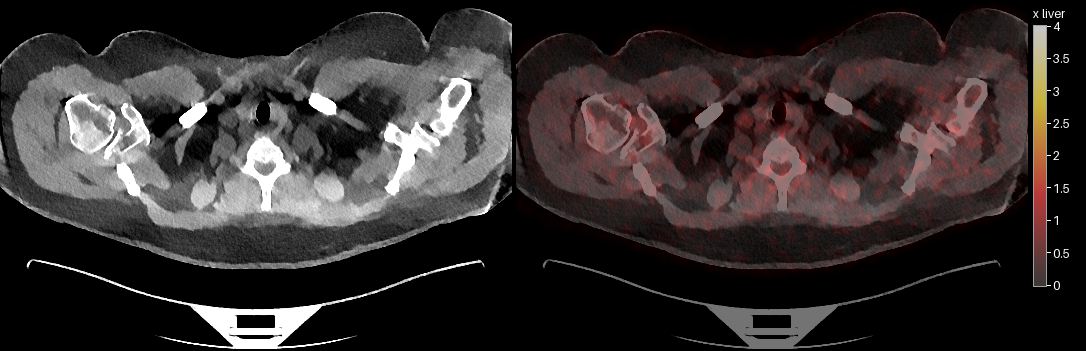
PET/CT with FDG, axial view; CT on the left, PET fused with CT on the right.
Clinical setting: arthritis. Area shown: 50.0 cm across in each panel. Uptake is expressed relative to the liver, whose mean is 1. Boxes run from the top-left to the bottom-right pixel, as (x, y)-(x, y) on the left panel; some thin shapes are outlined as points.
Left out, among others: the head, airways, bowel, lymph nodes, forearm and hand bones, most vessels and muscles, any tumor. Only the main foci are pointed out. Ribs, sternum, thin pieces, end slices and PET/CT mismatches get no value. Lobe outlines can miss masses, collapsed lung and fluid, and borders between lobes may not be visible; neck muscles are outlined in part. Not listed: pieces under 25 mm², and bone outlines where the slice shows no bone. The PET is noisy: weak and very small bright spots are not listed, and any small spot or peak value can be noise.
The slice passes through the lower neck.
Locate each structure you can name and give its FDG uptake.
Anatomy and uptake:
Left thyroid lobe: (275, 109)-(287, 124)
Right thyroid lobe: (238, 109)-(248, 120)
Left deep back muscles (part): (274, 176)-(305, 212); mean uptake 0.3 times the liver's
Right deep back muscles (part): (224, 176)-(259, 210); mean uptake 0.4 times the liver's
Left clavicle: (307, 93)-(335, 114); mean uptake 0.2 times the liver's
Right clavicle: (181, 99)-(209, 126); mean uptake 0.2 times the liver's
Left humerus: (430, 75)-(472, 137); mean uptake 0.4 times the liver's
Right humerus: (64, 93)-(114, 152); mean uptake 0.4 times the liver's
Left scapula: (385, 122)-(440, 194); mean uptake 0.4 times the liver's
Right scapula: outline (124, 104) (129, 104) (139, 113) (149, 135) (149, 143) (138, 144) (126, 158) (142, 197) (130, 194) (116, 172) (115, 160) (104, 160) (98, 154) (116, 132) (129, 131) (130, 121) (121, 111); mean uptake 0.4 times the liver's
Cervical vertebra: outline (273, 145) (284, 159) (295, 155) (297, 160) (289, 162) (291, 171) (275, 179) (267, 206) (259, 182) (251, 175) (242, 174) (229, 159) (235, 156) (244, 162) (249, 150) (266, 153); mean uptake 0.4 times the liver's